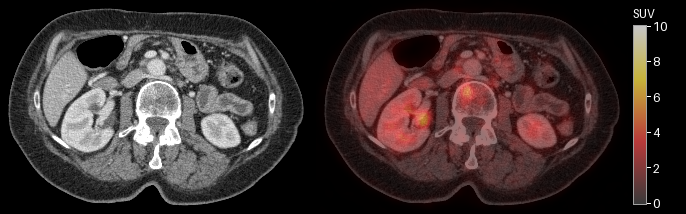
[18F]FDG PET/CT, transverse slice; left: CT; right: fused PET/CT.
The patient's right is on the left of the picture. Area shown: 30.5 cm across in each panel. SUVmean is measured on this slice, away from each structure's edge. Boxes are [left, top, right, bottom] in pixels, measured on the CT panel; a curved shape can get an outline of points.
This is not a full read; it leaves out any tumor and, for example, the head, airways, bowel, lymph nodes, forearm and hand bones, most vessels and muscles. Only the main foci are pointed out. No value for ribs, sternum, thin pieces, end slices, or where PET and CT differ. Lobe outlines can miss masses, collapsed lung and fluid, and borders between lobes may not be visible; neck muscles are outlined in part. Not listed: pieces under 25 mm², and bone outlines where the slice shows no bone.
Abdominal level.
Structures:
- Left kidney: [200, 112, 240, 147]; SUVmean 2.6
- Right kidney: [60, 88, 113, 151]; SUVmean 3.0
- Liver: [42, 51, 87, 125]; SUVmean 2.2
- Aorta: [147, 59, 166, 76]; SUVmean 1.7
- Inferior vena cava: [124, 69, 144, 87]
- Left deep back muscles: [164, 142, 223, 185]; SUVmean 0.9
- Right deep back muscles: [85, 142, 146, 179]; SUVmean 0.8
- Left psoas: [184, 97, 193, 130]
- Right psoas: [120, 95, 132, 125]; SUVmean 0.9
- Vertebrae (parts of two levels): [133, 82, 179, 144] and [119, 128, 130, 136] and [142, 132, 152, 144] and [160, 132, 170, 144] and [150, 145, 161, 168]; SUVmean 1.8 away from the focus
- Right ribs: [34, 92, 39, 108] and [53, 137, 67, 147]
- Left ribs: [268, 94, 275, 113] and [247, 139, 260, 150]
On PET there is increased uptake at [89, 107, 95, 111] and [101, 113, 112, 126], in or next to the right kidney (brightest of these: peak SUV 5.8 in this picture).
Focal uptake in the spine, at [147, 86, 154, 97]: peak SUV 5.1 in this picture.